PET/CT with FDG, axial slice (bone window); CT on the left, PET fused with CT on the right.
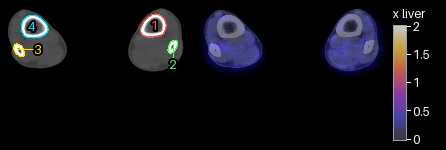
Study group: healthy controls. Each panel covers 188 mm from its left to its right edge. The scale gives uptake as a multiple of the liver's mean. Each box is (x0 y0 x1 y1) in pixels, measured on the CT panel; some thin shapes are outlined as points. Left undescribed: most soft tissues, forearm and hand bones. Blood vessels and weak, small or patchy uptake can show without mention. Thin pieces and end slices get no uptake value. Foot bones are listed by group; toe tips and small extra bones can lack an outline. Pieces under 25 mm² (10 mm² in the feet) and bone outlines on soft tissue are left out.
Lower legs.
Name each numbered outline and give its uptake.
1: left tibia, about 0.1 x liver
2: left fibula
3: right fibula
4: right tibia, about 0.1 x liver